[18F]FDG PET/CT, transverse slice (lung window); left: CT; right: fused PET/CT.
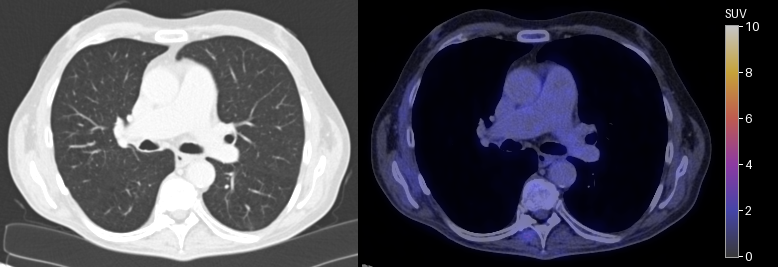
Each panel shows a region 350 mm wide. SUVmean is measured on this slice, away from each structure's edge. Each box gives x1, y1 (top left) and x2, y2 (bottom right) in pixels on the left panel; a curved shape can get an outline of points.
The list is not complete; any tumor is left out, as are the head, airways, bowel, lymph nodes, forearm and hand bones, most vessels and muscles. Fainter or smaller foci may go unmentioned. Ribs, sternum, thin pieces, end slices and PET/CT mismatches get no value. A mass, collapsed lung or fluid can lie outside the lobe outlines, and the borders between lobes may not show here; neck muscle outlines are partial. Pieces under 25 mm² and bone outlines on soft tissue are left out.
Chest.
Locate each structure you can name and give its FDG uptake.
| Structure | Location | Uptake |
|---|---|---|
| left lower lobe | x1=202 y1=158 x2=296 y2=231 | SUVmean 0.3 |
| right lower lobe | x1=80 y1=149 x2=175 y2=233 | SUVmean 0.3 |
| left upper lobe | x1=176 y1=35 x2=304 y2=177 | SUVmean 0.2 |
| right upper lobe | x1=51 y1=38 x2=167 y2=205 | SUVmean 0.2 |
| aorta | x1=142 y1=67 x2=178 y2=102 and x1=187 y1=161 x2=213 y2=186 | SUVmean 1.4 |
| pulmonary artery | outline 188,66 203,67 212,78 213,99 207,115 207,129 236,150 233,160 208,153 199,137 189,129 161,137 131,133 134,121 176,97 | SUVmean 1.5 |
| left deep back muscles | x1=187 y1=227 x2=221 y2=248 | SUVmean 1.0 |
| right deep back muscles | x1=150 y1=231 x2=176 y2=248 | SUVmean 1.7 |
| left scapula | x1=298 y1=156 x2=325 y2=206 | - |
| right scapula | x1=30 y1=162 x2=55 y2=206 | - |
| sternum | x1=155 y1=30 x2=186 y2=41 | - |
| vertebrae (parts of two levels) | x1=159 y1=180 x2=195 y2=209 and x1=187 y1=214 x2=196 y2=222 and x1=162 y1=215 x2=173 y2=222 and x1=159 y1=220 x2=196 y2=245 | SUVmean 1.6 |
| right ribs | x1=77 y1=40 x2=98 y2=49 and x1=48 y1=80 x2=58 y2=106 and x1=45 y1=129 x2=52 y2=146 and x1=57 y1=174 x2=67 y2=194 and outline 157,207 160,208 161,215 153,231 136,239 107,239 94,233 87,223 100,231 127,234 148,226 154,220 | - |
| left ribs | x1=264 y1=43 x2=287 y2=63 and x1=302 y1=98 x2=309 y2=120 and x1=304 y1=143 x2=310 y2=163 and x1=287 y1=186 x2=300 y2=211 and outline 198,201 205,213 221,226 237,234 252,235 258,239 244,242 220,236 196,213 194,208 | - |